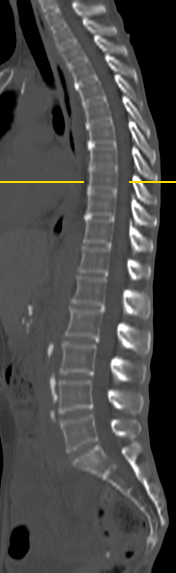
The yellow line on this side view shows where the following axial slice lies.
The line crosses the T9 vertebral body.
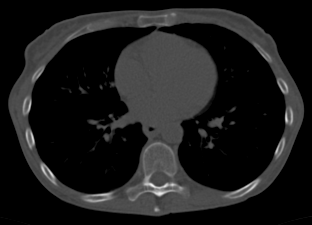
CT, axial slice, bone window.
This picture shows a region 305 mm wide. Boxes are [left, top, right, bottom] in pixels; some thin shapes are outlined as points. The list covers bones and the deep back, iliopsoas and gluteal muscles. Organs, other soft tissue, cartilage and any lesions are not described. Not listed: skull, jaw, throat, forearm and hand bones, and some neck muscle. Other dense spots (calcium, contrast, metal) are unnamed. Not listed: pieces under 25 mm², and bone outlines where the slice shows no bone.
| Structure | Location |
|---|---|
| T9 vertebra | [127, 142, 189, 201] |
| left 5th rib | [255, 43, 271, 62] |
| left 6th rib | [278, 79, 288, 93] |
| left 7th rib | [286, 106, 292, 125] |
| left 8th rib | [275, 137, 285, 159] |
| left 9th rib | [222, 179, 258, 198] |
| right 4th rib | [65, 26, 89, 41] |
| right 5th rib | [32, 66, 43, 82] |
| right 6th rib | [22, 97, 31, 115] |
| right 7th rib | [25, 128, 34, 149] |
| right 8th rib | [41, 163, 57, 186] |
| right 9th rib | [82, 191, 115, 201] |
| sternum | [138, 15, 170, 26] |
| left deep back muscles | [162, 194, 209, 210] |
| right deep back muscles | [116, 194, 154, 212] |